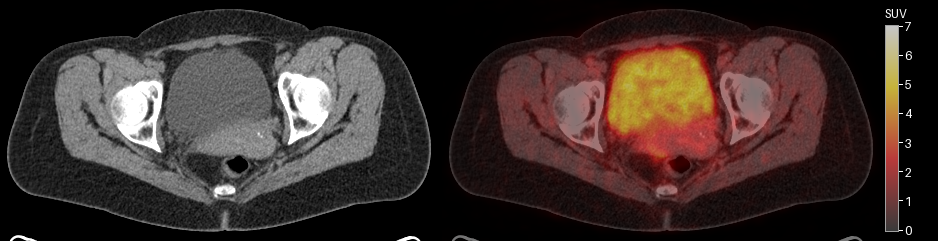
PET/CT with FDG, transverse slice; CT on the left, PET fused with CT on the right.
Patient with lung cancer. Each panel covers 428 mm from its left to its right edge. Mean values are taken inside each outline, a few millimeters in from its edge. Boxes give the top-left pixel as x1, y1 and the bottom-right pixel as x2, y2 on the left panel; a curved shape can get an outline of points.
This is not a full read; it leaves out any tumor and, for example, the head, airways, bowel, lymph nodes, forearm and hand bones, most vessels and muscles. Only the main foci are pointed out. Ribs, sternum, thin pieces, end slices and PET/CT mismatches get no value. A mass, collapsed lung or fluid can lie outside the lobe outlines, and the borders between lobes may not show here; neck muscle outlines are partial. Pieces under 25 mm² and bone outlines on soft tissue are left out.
Pelvis.
Outlined structures:
- Urinary bladder: x1=167 y1=50 x2=271 y2=120; peak SUV 5.4 in this picture
- Left external iliac or femoral artery: x1=283 y1=52 x2=290 y2=60
- Right external iliac or femoral artery: x1=143 y1=58 x2=152 y2=65
- Left external iliac or femoral vein: x1=274 y1=57 x2=282 y2=68
- Right external iliac or femoral vein: x1=153 y1=61 x2=164 y2=73
- Left gluteus maximus: outline 371,121 376,123 375,142 366,154 334,163 276,190 248,193 251,184 262,175; SUVmean 0.8
- Right gluteus maximus: outline 66,128 82,135 95,135 166,171 190,178 204,191 204,197 194,200 180,196 107,163 77,156 66,145; SUVmean 0.7
- Left gluteus medius: x1=342 y1=58 x2=379 y2=131; SUVmean 1.0
- Right gluteus medius: x1=56 y1=72 x2=93 y2=134; SUVmean 0.9
- Left gluteus minimus: x1=328 y1=60 x2=353 y2=125; SUVmean 1.0
- Right gluteus minimus: outline 93,84 102,110 116,131 103,127 89,110 86,95; SUVmean 1.1
- Left iliopsoas: x1=286 y1=41 x2=330 y2=73; SUVmean 0.8
- Right iliopsoas: x1=106 y1=54 x2=152 y2=79; SUVmean 0.9
- Left hip bone around the acetabulum: x1=277 y1=72 x2=327 y2=143; SUVmean 1.0
- Right hip bone around the acetabulum: x1=119 y1=80 x2=162 y2=151; SUVmean 0.9
- Coccyx or lowest sacrum: x1=214 y1=186 x2=235 y2=196
- Left femur: x1=293 y1=75 x2=331 y2=116; SUVmean 0.5
- Right femur: x1=111 y1=85 x2=147 y2=126; SUVmean 0.6